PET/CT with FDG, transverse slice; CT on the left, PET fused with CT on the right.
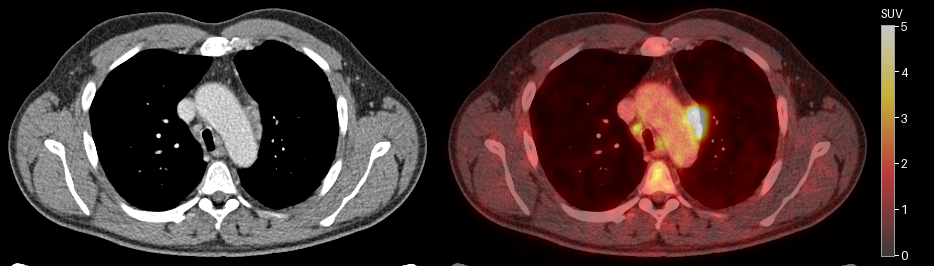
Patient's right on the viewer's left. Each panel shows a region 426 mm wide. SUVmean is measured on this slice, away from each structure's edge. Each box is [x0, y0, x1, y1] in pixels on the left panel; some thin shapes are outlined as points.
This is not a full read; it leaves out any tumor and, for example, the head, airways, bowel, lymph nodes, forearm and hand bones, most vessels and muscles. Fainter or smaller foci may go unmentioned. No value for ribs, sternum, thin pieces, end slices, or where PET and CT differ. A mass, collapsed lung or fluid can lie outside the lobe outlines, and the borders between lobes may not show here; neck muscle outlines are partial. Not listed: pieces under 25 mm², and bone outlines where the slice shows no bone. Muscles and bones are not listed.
The slice passes through the chest.
[{"structure": "left lower lobe", "location": "[251, 194, 288, 207]"}, {"structure": "left upper lobe", "location": "[235, 41, 337, 205]", "uptake": "SUVmean about 0.7"}, {"structure": "right upper lobe", "location": "[91, 49, 211, 210]", "uptake": "SUVmean about 0.6"}, {"structure": "aorta", "location": "[195, 83, 256, 165]", "uptake": "SUVmean about 2.3"}]
Focal uptake in the chest, left of the midline, next to the left upper lobe and the aorta, at [248, 107, 265, 137]: peak over SUV 5, where the scale ends.